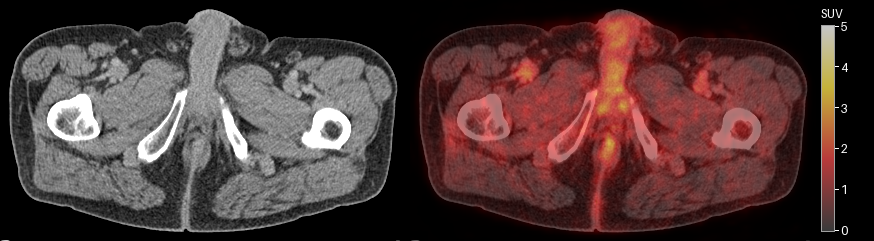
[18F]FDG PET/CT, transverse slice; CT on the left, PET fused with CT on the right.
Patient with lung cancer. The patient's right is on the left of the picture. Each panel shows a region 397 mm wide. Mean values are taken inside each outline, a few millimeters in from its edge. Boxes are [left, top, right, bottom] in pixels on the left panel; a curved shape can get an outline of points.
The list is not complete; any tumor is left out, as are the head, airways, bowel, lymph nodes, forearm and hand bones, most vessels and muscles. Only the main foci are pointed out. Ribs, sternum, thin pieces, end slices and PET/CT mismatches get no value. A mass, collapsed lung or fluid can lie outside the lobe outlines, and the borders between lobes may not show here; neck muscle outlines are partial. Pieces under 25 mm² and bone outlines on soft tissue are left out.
Pelvic level.
Left gluteus maximus [216, 159, 358, 215]: SUVmean about 0.7. Right gluteus maximus [38, 146, 161, 206]: SUVmean about 0.7. Right iliopsoas at [90, 92, 97, 98]. The left inferior pubic (ischiopubic) ramus and ischium are at outline 221,98 232,116 235,128 246,143 246,158 239,158 228,140 219,103, SUVmean about 1.2. Right inferior pubic (ischiopubic) ramus and ischium, outline 185,89 180,117 164,151 150,162 139,157 139,143 161,125 176,95, SUVmean about 1.5. Left femur [302, 107, 350, 148]: SUVmean about 1.1. Right femur [47, 94, 98, 141]: SUVmean about 1.1.